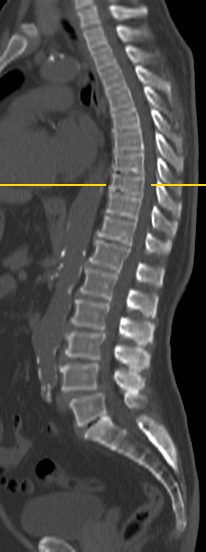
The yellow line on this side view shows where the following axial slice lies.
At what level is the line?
The line crosses the T9 vertebral body.
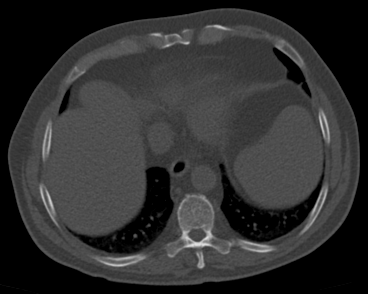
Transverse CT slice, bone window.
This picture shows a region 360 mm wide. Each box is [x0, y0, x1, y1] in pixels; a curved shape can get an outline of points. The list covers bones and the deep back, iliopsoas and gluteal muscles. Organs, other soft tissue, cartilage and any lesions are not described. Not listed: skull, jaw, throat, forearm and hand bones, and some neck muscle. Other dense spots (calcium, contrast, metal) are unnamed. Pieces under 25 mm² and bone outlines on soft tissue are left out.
Anatomy:
- Part of T8: [197, 250, 204, 267]
- T9: [166, 194, 230, 257]
- Left rib 6: [275, 41, 305, 67]
- Left rib 7: [318, 110, 328, 144]
- Left rib 8: outline 325,185 327,192 321,209 310,226 300,235 300,231 308,223 315,202
- Left rib 9: [229, 239, 273, 252]
- Right rib 6: [66, 67, 83, 83]
- Right rib 7: [43, 122, 51, 161]
- Right rib 8: [40, 184, 60, 229]
- Right rib 9: [95, 253, 147, 266]
- Sternum: [160, 32, 189, 47]
- Left paraspinal muscles: [205, 250, 251, 266]
- Right paraspinal muscles: [146, 250, 194, 270]